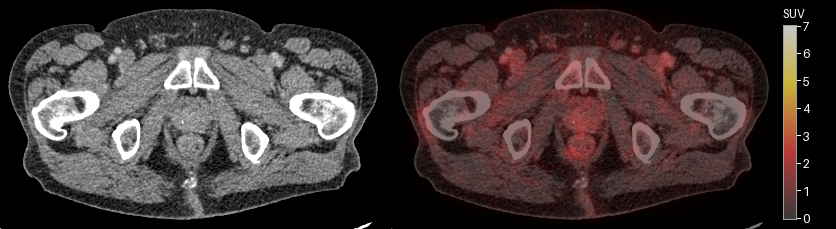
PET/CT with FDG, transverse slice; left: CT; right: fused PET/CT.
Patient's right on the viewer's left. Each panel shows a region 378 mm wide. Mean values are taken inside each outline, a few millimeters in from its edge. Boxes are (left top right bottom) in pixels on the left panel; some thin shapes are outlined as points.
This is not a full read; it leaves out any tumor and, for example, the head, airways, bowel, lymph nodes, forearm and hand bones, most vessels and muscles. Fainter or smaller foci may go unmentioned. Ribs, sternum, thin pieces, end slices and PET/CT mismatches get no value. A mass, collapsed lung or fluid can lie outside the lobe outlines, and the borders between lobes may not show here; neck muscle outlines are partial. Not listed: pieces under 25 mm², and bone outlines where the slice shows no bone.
The slice passes through the pelvis.
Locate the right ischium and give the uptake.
At (112 119 139 159); SUVmean about 0.6.
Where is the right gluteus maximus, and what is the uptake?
At (43 148 165 201); SUVmean about 0.5.
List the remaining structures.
Left pubic body: (194 56 219 90); SUVmean about 1.0
Right iliopsoas: (74 60 106 84); SUVmean about 0.7
Left gluteus maximus: (211 148 342 195); SUVmean about 0.5
Right femoral vein: (123 53 131 61)
Right femur: (32 90 100 140); SUVmean about 0.5
Left femur: (288 92 354 139); SUVmean about 0.4
Coccyx or lowest sacrum: (184 177 196 187)
Left ischium: (241 122 268 163); SUVmean about 0.7
Left iliopsoas: (284 67 311 89); SUVmean about 0.8
Right pubic bone: (164 59 191 90); SUVmean about 1.1